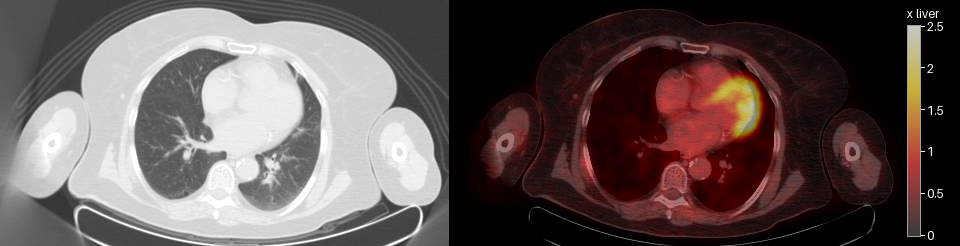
PET/CT with FDG, axial slice (lung window); left: CT; right: fused PET/CT.
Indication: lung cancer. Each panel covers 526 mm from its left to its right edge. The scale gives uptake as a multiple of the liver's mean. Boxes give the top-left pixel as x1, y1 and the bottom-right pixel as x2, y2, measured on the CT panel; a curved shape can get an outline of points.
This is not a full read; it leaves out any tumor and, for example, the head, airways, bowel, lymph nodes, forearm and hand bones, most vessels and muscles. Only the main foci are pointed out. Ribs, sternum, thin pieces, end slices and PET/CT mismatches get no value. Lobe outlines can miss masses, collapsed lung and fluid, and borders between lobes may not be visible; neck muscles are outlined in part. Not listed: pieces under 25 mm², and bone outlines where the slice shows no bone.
Thoracic level.
The left lower lobe is at x1=238 y1=146 x2=318 y2=210, mean uptake 0.4 times the liver's. Right lower lobe, x1=134 y1=97 x2=225 y2=199, mean uptake 0.3 times the liver's. Right middle lobe, x1=141 y1=49 x2=237 y2=119, mean uptake 0.2 times the liver's. The left upper lobe is at x1=278 y1=63 x2=320 y2=151, mean uptake 0.6 times the liver's. Myocardium, outline 278,80 295,88 300,99 300,113 285,134 272,138 270,134 279,129 292,114 292,97 284,88 277,89 264,99 253,96 253,93, peak uptake 2.4 times the liver's mean. Left atrium, x1=215 y1=114 x2=268 y2=152, mean uptake 0.8 times the liver's. The right atrium is at x1=201 y1=73 x2=235 y2=115, mean uptake 0.7 times the liver's. Left ventricle x1=247 y1=89 x2=292 y2=133: mean uptake 1.0 times the liver's. Right ventricle x1=228 y1=62 x2=278 y2=92: mean uptake 0.7 times the liver's. The aorta is at x1=235 y1=158 x2=257 y2=180 and x1=238 y1=97 x2=243 y2=107, mean uptake 0.7 times the liver's. Left deep back muscles x1=220 y1=207 x2=253 y2=222: mean uptake 0.5 times the liver's. The right deep back muscles are at x1=182 y1=204 x2=212 y2=216, mean uptake 0.4 times the liver's. Left humerus, x1=392 y1=142 x2=406 y2=160, mean uptake 0.3 times the liver's. Right humerus x1=43 y1=133 x2=61 y2=151: mean uptake 0.3 times the liver's. Sternum: x1=227 y1=42 x2=256 y2=53. The vertebrae (parts of two levels) are at x1=208 y1=165 x2=233 y2=192 and x1=199 y1=196 x2=234 y2=206 and x1=213 y1=210 x2=217 y2=218, mean uptake 0.6 times the liver's. The right ribs are at x1=167 y1=48 x2=186 y2=61 and x1=137 y1=71 x2=153 y2=92 and x1=129 y1=105 x2=137 y2=126 and x1=130 y1=141 x2=142 y2=183. Left ribs at x1=294 y1=63 x2=306 y2=77 and x1=316 y1=89 x2=325 y2=108 and x1=320 y1=129 x2=326 y2=154 and outline 314,172 316,172 315,178 302,200 293,209 280,215 302,192.